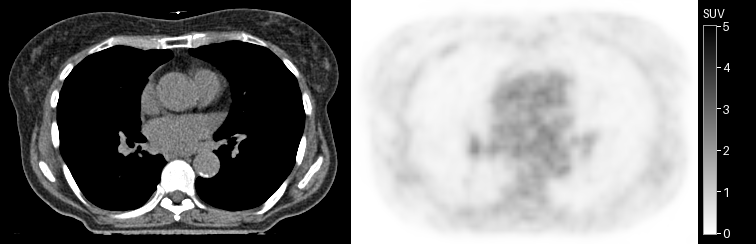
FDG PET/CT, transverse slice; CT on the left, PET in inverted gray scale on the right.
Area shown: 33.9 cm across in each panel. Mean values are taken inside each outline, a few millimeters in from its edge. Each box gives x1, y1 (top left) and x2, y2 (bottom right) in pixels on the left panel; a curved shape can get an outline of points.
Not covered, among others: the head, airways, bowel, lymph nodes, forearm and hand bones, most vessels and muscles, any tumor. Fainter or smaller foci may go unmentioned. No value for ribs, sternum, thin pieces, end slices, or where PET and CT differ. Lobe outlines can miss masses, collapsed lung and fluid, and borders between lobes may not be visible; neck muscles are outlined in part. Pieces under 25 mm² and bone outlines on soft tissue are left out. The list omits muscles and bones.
The slice passes through the chest.
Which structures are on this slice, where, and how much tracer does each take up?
Structures:
Left lower lobe: x1=196 y1=99 x2=304 y2=210; SUVmean about 0.3
Right lower lobe: x1=58 y1=104 x2=164 y2=210; SUVmean about 0.4
Right middle lobe: x1=58 y1=47 x2=154 y2=129; SUVmean about 0.2
Left upper lobe: x1=190 y1=40 x2=301 y2=133; SUVmean about 0.3
Right upper lobe: x1=122 y1=47 x2=172 y2=67
Left atrium: x1=148 y1=116 x2=209 y2=150; SUVmean about 1.8
Right atrium: x1=139 y1=79 x2=155 y2=109; SUVmean about 1.5
Aorta: x1=156 y1=73 x2=194 y2=110 and x1=193 y1=150 x2=220 y2=176; SUVmean about 1.7
Main pulmonary artery: x1=193 y1=70 x2=221 y2=101; SUVmean about 1.6